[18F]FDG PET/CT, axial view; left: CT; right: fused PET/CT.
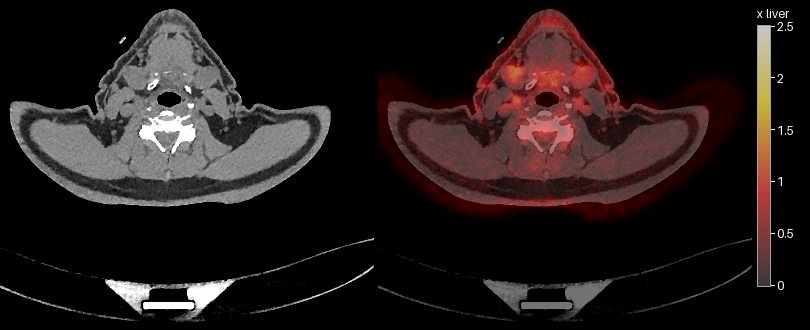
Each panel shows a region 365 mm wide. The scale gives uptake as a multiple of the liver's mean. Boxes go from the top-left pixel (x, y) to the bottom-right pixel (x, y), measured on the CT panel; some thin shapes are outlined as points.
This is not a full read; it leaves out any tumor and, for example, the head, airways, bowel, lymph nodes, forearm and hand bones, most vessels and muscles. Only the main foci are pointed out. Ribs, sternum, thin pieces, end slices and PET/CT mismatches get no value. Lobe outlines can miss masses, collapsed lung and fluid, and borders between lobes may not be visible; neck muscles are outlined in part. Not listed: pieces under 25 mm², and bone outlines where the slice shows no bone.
The slice passes through the middle of the neck.
Structures:
- Left paraspinal muscles (part): (176, 154) to (194, 170)
- Cervical vertebrae (parts of two levels): (162, 111) to (170, 115) and (138, 116) to (195, 144); about 0.6 x liver